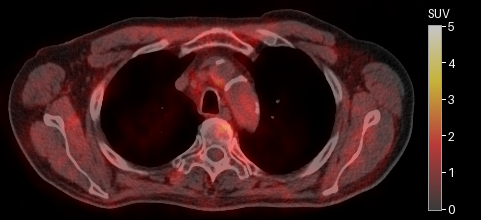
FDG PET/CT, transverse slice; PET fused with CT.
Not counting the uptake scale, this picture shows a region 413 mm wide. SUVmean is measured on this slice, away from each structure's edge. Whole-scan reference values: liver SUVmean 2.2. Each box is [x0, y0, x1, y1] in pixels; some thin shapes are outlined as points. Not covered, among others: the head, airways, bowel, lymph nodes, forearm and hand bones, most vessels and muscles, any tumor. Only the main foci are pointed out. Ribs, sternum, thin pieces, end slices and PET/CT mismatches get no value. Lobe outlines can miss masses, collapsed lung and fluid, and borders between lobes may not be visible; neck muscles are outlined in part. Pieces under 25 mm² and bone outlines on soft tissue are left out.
The slice passes through the chest.
Left lower lobe: [253, 159, 290, 172]. Left upper lobe, [239, 47, 333, 169], SUVmean 0.1, well below the liver. The right upper lobe is at [102, 52, 203, 165], SUVmean 0.2, well below the liver. The aorta is at [227, 82, 256, 125], SUVmean 1.4, below the liver. Left deep back muscles [217, 172, 250, 192]: SUVmean 0.5. Right deep back muscles, [171, 169, 207, 191], SUVmean 0.6. Left scapula: outline 373,110 379,112 379,120 364,132 359,153 341,172 337,180 337,189 324,193 335,183 341,169 358,149 365,116. Right scapula: outline 46,114 62,119 70,155 106,196 89,190 88,179 67,154 63,135 56,127 45,123. The sternum is at [182, 28, 249, 53]. Vertebra, [179, 121, 247, 178], SUVmean 0.8. Right ribs: [131, 41, 164, 57] and [91, 87, 103, 120] and [184, 137, 199, 154] and outline 100,144 104,144 116,153 126,161 128,166 136,170 144,170 147,172 146,174 114,165 102,151 and [173, 156, 183, 166]. Left ribs at [262, 30, 292, 46] and [325, 70, 341, 101] and outline 334,136 337,138 326,160 315,171 301,175 and [232, 140, 258, 174].